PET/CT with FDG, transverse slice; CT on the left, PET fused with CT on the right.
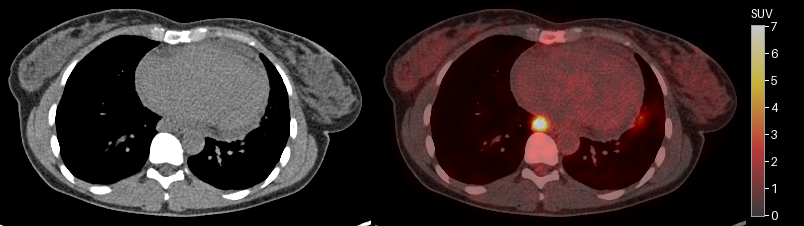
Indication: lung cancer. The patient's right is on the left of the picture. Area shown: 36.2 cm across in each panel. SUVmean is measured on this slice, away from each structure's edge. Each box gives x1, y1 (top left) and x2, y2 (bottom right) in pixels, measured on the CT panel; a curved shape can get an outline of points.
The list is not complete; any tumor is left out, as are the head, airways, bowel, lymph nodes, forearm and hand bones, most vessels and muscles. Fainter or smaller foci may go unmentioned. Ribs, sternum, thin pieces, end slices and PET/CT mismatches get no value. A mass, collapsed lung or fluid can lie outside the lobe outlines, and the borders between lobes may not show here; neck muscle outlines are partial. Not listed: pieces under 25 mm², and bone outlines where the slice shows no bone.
The slice passes through the chest.
Outlined structures:
Lower lobe of the left lung: x1=188 y1=118 x2=289 y2=188; mean SUV 0.7
Lower lobe of the right lung: x1=56 y1=81 x2=159 y2=183; mean SUV 0.5
Middle lobe of the right lung: x1=66 y1=37 x2=158 y2=99; mean SUV 0.4
Upper lobe of the left lung: x1=260 y1=54 x2=289 y2=123
Heart muscle: outline 237,58 252,61 261,69 267,90 255,122 242,133 225,134 217,128 216,121 236,123 251,111 256,102 257,78 254,72 247,66 236,66 203,86 198,94 194,94 193,87 213,67; mean SUV 1.2
Left atrium: x1=171 y1=100 x2=215 y2=123; mean SUV 1.1
Right atrium: x1=136 y1=57 x2=190 y2=110; mean SUV 1.1
Left ventricle: x1=197 y1=67 x2=256 y2=122; mean SUV 1.2
Right ventricle: x1=166 y1=44 x2=242 y2=88; mean SUV 1.1
Aorta: x1=182 y1=131 x2=204 y2=154; mean SUV 1.2
Left paraspinal muscles: x1=171 y1=183 x2=216 y2=207; mean SUV 0.6
Right paraspinal muscles: x1=117 y1=180 x2=161 y2=205; mean SUV 0.6
Sternum: x1=164 y1=31 x2=192 y2=43
Vertebra: x1=149 y1=134 x2=182 y2=165 and x1=147 y1=171 x2=183 y2=187
Right ribs: x1=62 y1=63 x2=75 y2=83 and x1=49 y1=106 x2=55 y2=125 and x1=51 y1=137 x2=59 y2=156 and x1=62 y1=166 x2=73 y2=182 and x1=91 y1=187 x2=111 y2=193
Left ribs: x1=277 y1=66 x2=292 y2=94 and x1=290 y1=120 x2=296 y2=137 and x1=280 y1=147 x2=289 y2=165 and x1=262 y1=169 x2=278 y2=187 and x1=223 y1=191 x2=247 y2=199
A focus of increased uptake lies in the chest, near the midline, next to the lower lobe of the right lung and the spine, at x1=155 y1=115 x2=175 y2=133; peak above the display maximum of SUV 7. Focal uptake in the left lung field, in or next to the lower lobe of the left lung, at x1=261 y1=114 x2=269 y2=125: SUV up to 3.2 here.